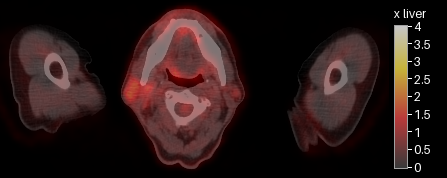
PET/CT with FDG, axial view; fused image.
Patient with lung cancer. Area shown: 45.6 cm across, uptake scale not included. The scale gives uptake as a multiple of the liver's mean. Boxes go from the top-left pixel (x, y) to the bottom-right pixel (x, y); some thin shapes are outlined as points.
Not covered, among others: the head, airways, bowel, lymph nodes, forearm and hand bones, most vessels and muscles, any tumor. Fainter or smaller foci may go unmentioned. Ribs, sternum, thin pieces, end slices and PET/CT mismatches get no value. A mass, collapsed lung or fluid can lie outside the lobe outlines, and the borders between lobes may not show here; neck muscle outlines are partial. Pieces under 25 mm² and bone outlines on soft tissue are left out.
Level of the upper cervical spine.
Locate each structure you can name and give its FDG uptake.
Left humerus, (325, 60) to (347, 93), about 0.3 x liver. The right humerus is at (44, 53) to (68, 88), about 0.3 x liver. The cervical vertebra is at (165, 91) to (209, 124).
A focus of increased uptake lies at the level of the upper neck, far right of the midline, at (126, 80) to (140, 100); up to 1.7 x liver. Focal uptake at the level of the upper neck, far right of the midline, at (142, 86) to (151, 92): up to 1.6 x liver.